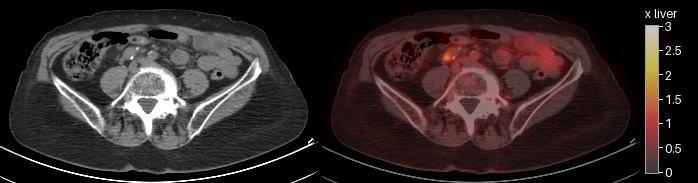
[18F]FDG PET/CT, axial slice; CT on the left, PET fused with CT on the right.
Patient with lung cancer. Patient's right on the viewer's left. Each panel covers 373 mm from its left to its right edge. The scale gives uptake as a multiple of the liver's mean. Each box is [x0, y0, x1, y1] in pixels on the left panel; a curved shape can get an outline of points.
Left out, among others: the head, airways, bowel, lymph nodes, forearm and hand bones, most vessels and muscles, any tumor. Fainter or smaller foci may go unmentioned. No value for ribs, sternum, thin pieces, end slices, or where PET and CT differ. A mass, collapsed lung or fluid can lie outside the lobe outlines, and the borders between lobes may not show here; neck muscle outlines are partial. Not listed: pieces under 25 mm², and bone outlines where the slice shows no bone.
Lower abdomen, at the iliac crests.
On this slice:
Left common iliac artery: [148, 51, 158, 59]
Right iliac artery: [124, 47, 138, 59]
Left common iliac vein: [140, 58, 155, 66]
Right common iliac vein: [129, 61, 137, 71]
Left paraspinal muscles: [154, 121, 185, 148]; about 0.3 x liver
Right paraspinal muscles: [106, 114, 143, 145]; about 0.3 x liver
Left gluteus medius: outline 248,85 252,87 251,95 240,108 208,124 211,116 225,102; about 0.2 x liver
Right gluteus medius: [58, 96, 82, 120]
Left psoas muscle: [182, 70, 206, 95]; about 0.2 x liver
Right psoas muscle: [101, 66, 126, 94]; about 0.3 x liver
Left iliac bone: outline 252,64 258,65 260,69 257,76 223,101 210,114 198,133 190,138 188,125 194,111 201,104 235,85; about 0.3 x liver
Right iliac bone: outline 53,78 98,110 103,122 100,132 60,92; about 0.4 x liver
Vertebrae (parts of two levels): [112, 70, 184, 133] and [155, 111, 165, 117]; about 0.4 x liver